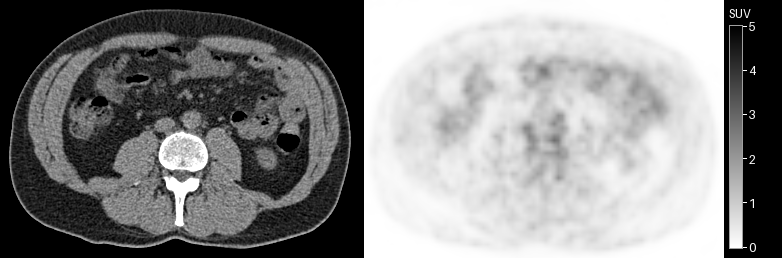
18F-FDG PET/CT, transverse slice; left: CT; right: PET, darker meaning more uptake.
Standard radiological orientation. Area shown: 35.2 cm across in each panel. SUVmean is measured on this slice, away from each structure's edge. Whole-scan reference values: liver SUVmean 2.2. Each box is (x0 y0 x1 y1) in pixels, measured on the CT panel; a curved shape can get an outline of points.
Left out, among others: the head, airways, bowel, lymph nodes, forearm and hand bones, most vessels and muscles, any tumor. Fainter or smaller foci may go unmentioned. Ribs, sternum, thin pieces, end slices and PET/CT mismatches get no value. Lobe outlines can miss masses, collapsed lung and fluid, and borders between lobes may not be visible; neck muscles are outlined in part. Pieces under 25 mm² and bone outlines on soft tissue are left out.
The slice passes through the abdomen.
[{"structure": "left kidney", "location": "(257 148 276 168)"}, {"structure": "aorta", "location": "(183 111 200 127)", "uptake": "SUVmean 1.9, similar to the liver"}, {"structure": "inferior vena cava", "location": "(155 117 174 132)"}, {"structure": "left deep back muscles", "location": "(187 188 253 233)", "uptake": "SUVmean 0.6"}, {"structure": "right deep back muscles", "location": "(106 188 173 230)", "uptake": "SUVmean 0.6"}, {"structure": "left psoas", "location": "(206 129 239 179)", "uptake": "SUVmean 0.8"}, {"structure": "right psoas", "location": "(115 133 157 176)", "uptake": "SUVmean 0.7"}, {"structure": "vertebra", "location": "(159 133 207 170) and outline 170,179 175,179 179,184 188,179 197,181 197,187 184,194 181,208 183,224 180,226 175,223 175,193 167,187", "uptake": "SUVmean 1.6"}]